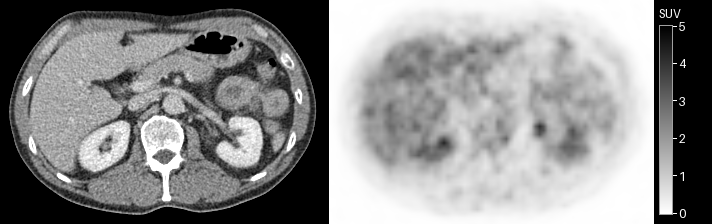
18F-FDG PET/CT, axial slice; left: CT; right: PET, darker meaning more uptake.
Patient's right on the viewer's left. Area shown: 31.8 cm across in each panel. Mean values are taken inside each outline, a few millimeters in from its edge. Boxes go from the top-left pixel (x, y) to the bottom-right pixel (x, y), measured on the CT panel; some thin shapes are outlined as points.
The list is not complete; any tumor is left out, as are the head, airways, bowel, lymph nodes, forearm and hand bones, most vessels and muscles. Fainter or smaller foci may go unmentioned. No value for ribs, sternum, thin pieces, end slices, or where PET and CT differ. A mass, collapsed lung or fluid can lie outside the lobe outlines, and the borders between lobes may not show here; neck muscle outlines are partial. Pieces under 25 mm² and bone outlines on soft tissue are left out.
The slice passes through the abdomen.
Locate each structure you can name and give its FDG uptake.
Anatomy and uptake:
- Left kidney: (217, 116) to (262, 166); SUVmean about 2.3, similar to the liver
- Right kidney: (78, 121) to (129, 170); SUVmean about 2.3, similar to the liver
- Liver: (30, 30) to (189, 170); SUVmean about 2.2
- Pancreas: (141, 53) to (212, 83); SUVmean about 1.5, below the liver
- Spleen: (272, 133) to (285, 150)
- Stomach: (181, 30) to (249, 67); SUVmean about 1.2, below the liver
- Aorta: (163, 94) to (183, 113); SUVmean about 1.7, below the liver
- Inferior vena cava: (129, 93) to (151, 110); SUVmean about 1.7, below the liver
- Portal and splenic vein: (130, 79) to (154, 90) and (184, 73) to (192, 81)
- Left deep back muscles: (172, 167) to (236, 201); SUVmean about 0.8
- Right deep back muscles: (92, 173) to (160, 203); SUVmean about 0.8
- Left psoas: (186, 127) to (199, 155)
- Right psoas: (132, 141) to (140, 160)
- Vertebra: (141, 116) to (183, 200); SUVmean about 1.8
- Right ribs: (23, 76) to (31, 93) and (29, 136) to (35, 152) and (56, 173) to (69, 181)
- Left ribs: (281, 54) to (293, 67) and (295, 88) to (300, 103) and (287, 133) to (294, 150) and (252, 173) to (265, 180)